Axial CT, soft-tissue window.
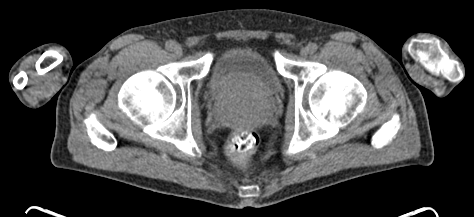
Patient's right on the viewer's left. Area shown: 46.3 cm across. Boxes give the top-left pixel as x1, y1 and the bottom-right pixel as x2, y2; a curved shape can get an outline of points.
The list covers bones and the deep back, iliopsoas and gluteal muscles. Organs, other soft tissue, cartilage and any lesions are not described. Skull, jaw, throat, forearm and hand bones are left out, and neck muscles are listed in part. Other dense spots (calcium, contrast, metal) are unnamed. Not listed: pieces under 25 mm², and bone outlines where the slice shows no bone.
Pelvic level.
| Structure | Location |
|---|---|
| left hip bone around the acetabulum | outline 276,51 294,62 318,62 325,66 324,76 305,86 302,105 338,125 333,136 313,142 296,153 288,153 296,127 296,86 292,79 280,75 277,70 |
| right hip bone around the acetabulum | outline 208,52 212,52 209,70 190,83 190,134 198,151 188,154 170,142 150,136 144,128 148,123 163,119 180,102 179,85 157,75 157,68 173,62 190,62 |
| coccyx or lowest sacrum | x1=243 y1=186 x2=258 y2=196 |
| left femur | x1=308 y1=70 x2=368 y2=127 and x1=372 y1=113 x2=400 y2=148 |
| right femur | x1=116 y1=70 x2=175 y2=127 and x1=84 y1=111 x2=115 y2=150 |
| left gluteus maximus | outline 410,135 414,137 415,148 408,156 347,166 289,185 272,186 279,174 298,161 347,147 388,149 |
| right gluteus maximus | x1=75 y1=143 x2=223 y2=189 |
| right gluteus medius | x1=72 y1=93 x2=89 y2=126 |
| left iliopsoas | x1=318 y1=41 x2=354 y2=65 |
| right iliopsoas | x1=121 y1=41 x2=168 y2=63 |